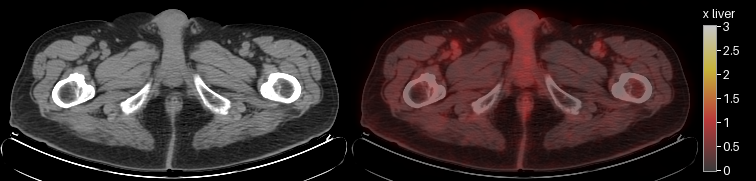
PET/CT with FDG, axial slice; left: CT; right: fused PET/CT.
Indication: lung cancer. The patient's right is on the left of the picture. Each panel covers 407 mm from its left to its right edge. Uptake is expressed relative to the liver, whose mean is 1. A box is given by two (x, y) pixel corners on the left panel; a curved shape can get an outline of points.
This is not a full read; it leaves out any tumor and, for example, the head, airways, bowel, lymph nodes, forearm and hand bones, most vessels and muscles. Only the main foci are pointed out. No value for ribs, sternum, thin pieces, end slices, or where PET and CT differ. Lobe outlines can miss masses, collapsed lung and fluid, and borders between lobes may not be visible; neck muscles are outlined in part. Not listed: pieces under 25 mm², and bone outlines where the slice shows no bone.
Pelvis.
Anatomy and uptake:
- Left gluteus maximus: (194, 109)-(287, 149); mean uptake 0.3 times the liver's
- Right gluteus maximus: (59, 113)-(151, 148); mean uptake 0.3 times the liver's
- Left iliopsoas: (265, 66)-(271, 71)
- Left inferior pubic (ischiopubic) ramus and ischium: (192, 75)-(230, 114); mean uptake 0.2 times the liver's
- Right inferior pubic (ischiopubic) ramus and ischium: (121, 84)-(149, 114); mean uptake 0.3 times the liver's
- Left femur: (261, 72)-(300, 103); mean uptake 0.4 times the liver's
- Right femur: (52, 73)-(93, 107); mean uptake 0.4 times the liver's